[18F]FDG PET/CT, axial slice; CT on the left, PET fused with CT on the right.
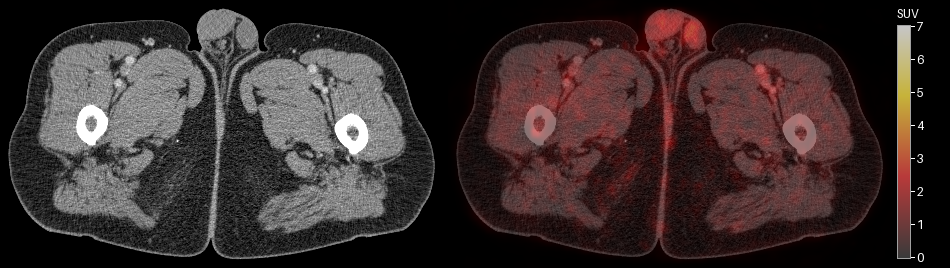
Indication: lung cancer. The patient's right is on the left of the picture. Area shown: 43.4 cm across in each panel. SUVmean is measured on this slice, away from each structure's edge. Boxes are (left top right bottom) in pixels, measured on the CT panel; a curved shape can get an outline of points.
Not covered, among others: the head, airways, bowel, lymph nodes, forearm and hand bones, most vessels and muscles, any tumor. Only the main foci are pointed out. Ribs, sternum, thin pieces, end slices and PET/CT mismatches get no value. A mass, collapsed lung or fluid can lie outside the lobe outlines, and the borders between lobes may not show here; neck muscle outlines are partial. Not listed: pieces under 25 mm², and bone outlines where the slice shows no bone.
Level of the upper thighs, below the pelvic bones.
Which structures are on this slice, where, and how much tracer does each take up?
Left gluteus maximus (270 167 381 226): SUVmean about 0.7. The right gluteus maximus is at (65 164 130 211), SUVmean about 0.7. Left femur, (335 113 368 154), SUVmean about 0.9. Right femur, (76 105 107 144), SUVmean about 1.1.